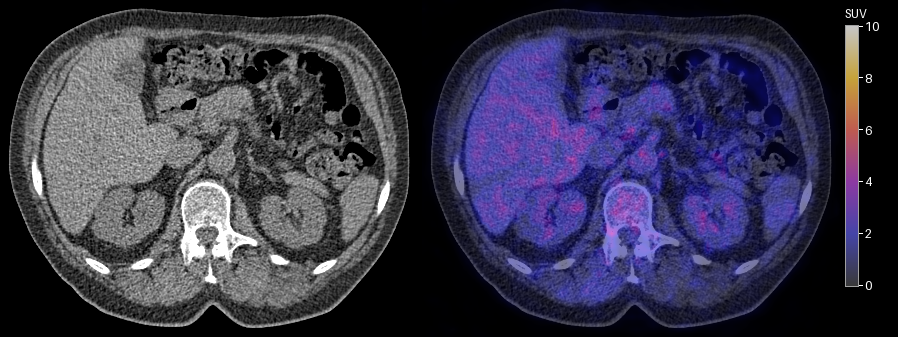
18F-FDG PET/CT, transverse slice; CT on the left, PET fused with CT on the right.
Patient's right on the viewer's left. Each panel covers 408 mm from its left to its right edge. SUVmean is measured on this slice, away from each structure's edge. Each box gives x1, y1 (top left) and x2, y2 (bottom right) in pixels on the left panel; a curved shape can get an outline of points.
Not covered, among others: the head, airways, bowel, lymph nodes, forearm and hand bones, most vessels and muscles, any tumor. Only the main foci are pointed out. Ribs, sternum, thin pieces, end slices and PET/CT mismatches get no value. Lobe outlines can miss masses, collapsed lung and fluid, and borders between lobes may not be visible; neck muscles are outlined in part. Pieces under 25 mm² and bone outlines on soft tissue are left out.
Abdominal level.
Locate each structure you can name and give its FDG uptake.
Left adrenal gland: x1=249 y1=161 x2=271 y2=179. The gallbladder is at x1=115 y1=55 x2=145 y2=93, SUVmean 1.9. The left kidney is at x1=260 y1=188 x2=325 y2=247, SUVmean 2.2. Right kidney x1=92 y1=186 x2=163 y2=245: SUVmean 2.3. Liver x1=43 y1=37 x2=176 y2=233: SUVmean 2.4. Pancreas, x1=197 y1=86 x2=250 y2=131 and x1=283 y1=171 x2=325 y2=193 and x1=280 y1=161 x2=288 y2=168, SUVmean 1.9. Spleen x1=340 y1=175 x2=377 y2=240: SUVmean 1.7. The aorta is at x1=207 y1=146 x2=234 y2=173, SUVmean 2.6. The inferior vena cava is at x1=166 y1=137 x2=202 y2=167, SUVmean 1.9. Left deep back muscles, x1=220 y1=249 x2=300 y2=304, SUVmean 1.0. Right deep back muscles x1=121 y1=257 x2=200 y2=302: SUVmean 1.7. Left psoas at x1=237 y1=200 x2=250 y2=228. Right psoas: x1=167 y1=209 x2=179 y2=234. Vertebrae (parts of two levels) x1=180 y1=181 x2=256 y2=262 and x1=212 y1=245 x2=223 y2=256 and x1=194 y1=246 x2=203 y2=256 and x1=206 y1=268 x2=216 y2=282: SUVmean 2.7. Right ribs at x1=32 y1=158 x2=40 y2=193 and x1=86 y1=258 x2=108 y2=273 and x1=130 y1=258 x2=151 y2=268. Left ribs at x1=378 y1=180 x2=388 y2=211 and x1=272 y1=255 x2=288 y2=264 and x1=314 y1=260 x2=336 y2=273.